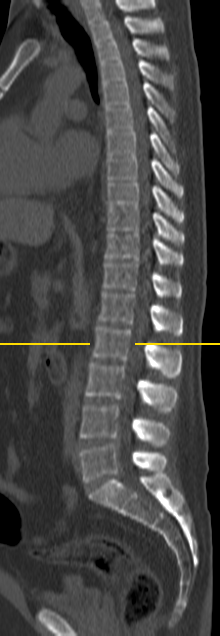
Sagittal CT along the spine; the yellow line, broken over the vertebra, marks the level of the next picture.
Level: L2.
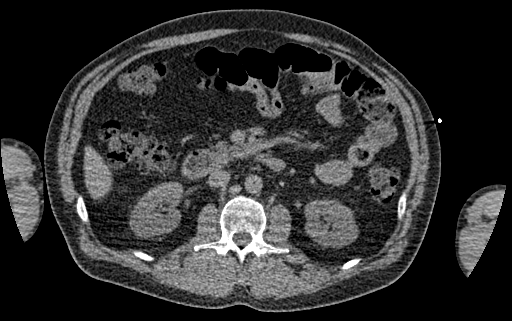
Transverse CT slice, soft-tissue window.
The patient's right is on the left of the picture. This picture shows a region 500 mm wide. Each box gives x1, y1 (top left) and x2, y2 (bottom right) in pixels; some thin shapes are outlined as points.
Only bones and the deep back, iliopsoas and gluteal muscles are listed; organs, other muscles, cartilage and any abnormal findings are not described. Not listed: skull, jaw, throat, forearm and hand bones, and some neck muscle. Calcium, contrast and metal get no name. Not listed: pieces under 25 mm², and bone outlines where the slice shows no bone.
Labeled structures:
L2 vertebra: outline 240,196 254,200 262,207 265,224 260,238 263,243 287,250 259,253 249,250 242,259 236,249 223,253 214,247 195,250 198,245 220,241 223,208 229,200
Left 11th rib: x1=398 y1=194 x2=405 y2=215
Left 12th rib: x1=343 y1=259 x2=359 y2=267
Right 11th rib: x1=77 y1=196 x2=86 y2=219
Right 12th rib: x1=134 y1=251 x2=151 y2=259
Left deep back muscles: x1=246 y1=254 x2=323 y2=295
Right deep back muscles: x1=158 y1=251 x2=236 y2=293
Left psoas: x1=268 y1=205 x2=288 y2=241
Right psoas: x1=198 y1=205 x2=216 y2=238